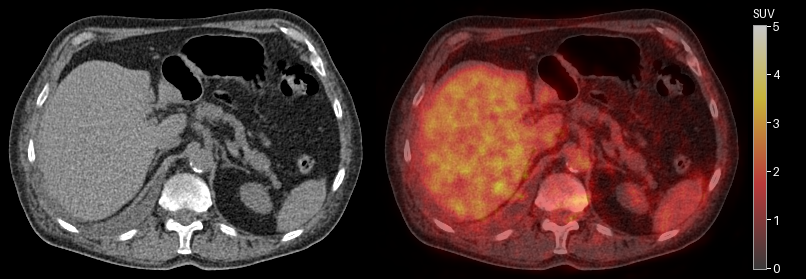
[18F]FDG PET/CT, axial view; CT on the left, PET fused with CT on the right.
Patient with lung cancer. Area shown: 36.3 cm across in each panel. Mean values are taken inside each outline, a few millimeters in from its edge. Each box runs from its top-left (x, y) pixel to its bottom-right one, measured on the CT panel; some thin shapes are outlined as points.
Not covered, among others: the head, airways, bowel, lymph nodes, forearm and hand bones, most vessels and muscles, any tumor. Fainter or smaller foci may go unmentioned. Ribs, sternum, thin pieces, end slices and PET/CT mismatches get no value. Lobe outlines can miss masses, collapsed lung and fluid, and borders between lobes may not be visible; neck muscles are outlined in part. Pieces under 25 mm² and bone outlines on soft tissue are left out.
The slice passes through the abdomen.
Outlined structures:
- Left adrenal: (221, 152) to (245, 170)
- Right adrenal: (152, 151) to (162, 165)
- Left kidney: (239, 182) to (272, 213)
- Liver: (38, 60) to (186, 221) and (158, 80) to (180, 105); mean SUV 2.3
- Pancreas: outline (201, 102) (220, 106) (242, 123) (249, 148) (262, 152) (268, 159) (275, 184) (263, 171) (244, 162) (243, 148) (236, 145) (235, 129) (228, 122) (195, 118) (196, 105); mean SUV 1.2
- Spleen: (276, 179) to (325, 230); mean SUV 1.6
- Stomach with its contents: (161, 34) to (266, 101); mean SUV 0.3
- Aorta: (189, 148) to (212, 171); mean SUV 2.0
- IVC: (155, 134) to (178, 148); mean SUV 2.0
- Portal or splenic vein: (226, 140) to (238, 156)
- Left paraspinal muscles: (193, 231) to (266, 258); mean SUV 0.8
- Right paraspinal muscles: (116, 231) to (177, 258); mean SUV 0.7
- Vertebra: (159, 182) to (211, 211) and (167, 222) to (202, 253); mean SUV 1.1
- Right ribs: (38, 83) to (48, 104) and (29, 139) to (34, 159) and (58, 219) to (77, 231) and (119, 231) to (135, 239)
- Left ribs: (311, 53) to (325, 74) and (333, 99) to (340, 116) and (333, 168) to (343, 188) and (220, 225) to (235, 235) and (283, 229) to (302, 239)